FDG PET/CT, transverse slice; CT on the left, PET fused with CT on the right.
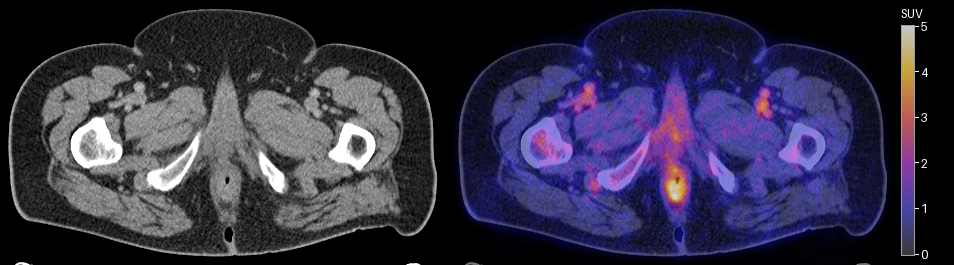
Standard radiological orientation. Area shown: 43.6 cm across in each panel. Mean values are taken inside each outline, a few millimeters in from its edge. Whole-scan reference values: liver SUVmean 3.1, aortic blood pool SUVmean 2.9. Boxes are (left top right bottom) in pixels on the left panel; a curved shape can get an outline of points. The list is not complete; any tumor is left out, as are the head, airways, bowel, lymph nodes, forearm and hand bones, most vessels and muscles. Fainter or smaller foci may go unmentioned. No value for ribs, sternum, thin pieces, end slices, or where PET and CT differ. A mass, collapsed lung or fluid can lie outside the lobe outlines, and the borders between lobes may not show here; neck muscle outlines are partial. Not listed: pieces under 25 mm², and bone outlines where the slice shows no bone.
The slice passes through the pelvis.
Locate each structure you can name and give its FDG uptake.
The left gluteus maximus is at (279 179 392 226), SUVmean about 0.7. Right gluteus maximus, (59 173 187 234), SUVmean about 0.7. Left inferior pubic (ischiopubic) ramus and ischium (257 150 284 192): SUVmean about 1.2. Right inferior pubic (ischiopubic) ramus and ischium, outline 199,132 198,148 181,180 165,191 154,188 148,181 148,173 172,164, SUVmean about 1.7. Left femur, (329 123 374 169), SUVmean about 1.2. Right femur (71 118 121 167): SUVmean about 1.6.